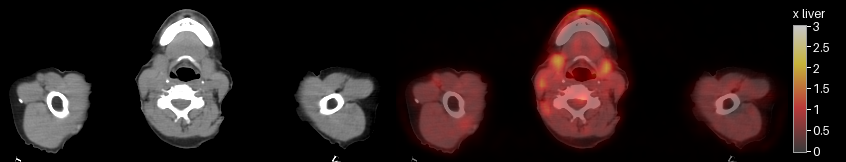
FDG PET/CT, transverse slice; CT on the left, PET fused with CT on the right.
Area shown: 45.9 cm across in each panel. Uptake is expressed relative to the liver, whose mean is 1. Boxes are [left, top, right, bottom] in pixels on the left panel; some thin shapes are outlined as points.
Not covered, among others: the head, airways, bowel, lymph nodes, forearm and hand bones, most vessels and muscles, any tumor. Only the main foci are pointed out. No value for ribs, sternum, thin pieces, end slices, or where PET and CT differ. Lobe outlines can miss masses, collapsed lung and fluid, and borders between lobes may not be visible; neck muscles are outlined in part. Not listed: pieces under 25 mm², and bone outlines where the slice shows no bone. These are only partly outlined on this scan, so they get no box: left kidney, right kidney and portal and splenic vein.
Level of the middle cervical spine.
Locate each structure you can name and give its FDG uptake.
[{"structure": "left humerus", "location": "[320, 94, 344, 114]", "uptake": "mean uptake 0.4 times the liver's"}, {"structure": "right humerus", "location": "[47, 91, 68, 117]", "uptake": "mean uptake 0.3 times the liver's"}, {"structure": "cervical vertebrae (parts of three levels)", "location": "[176, 85, 187, 90] and [158, 87, 203, 114] and [177, 112, 185, 119]"}]
A focus of increased uptake lies at the level of the middle of the neck, over 4 cm in front of the spine, at [180, 9, 203, 16]; peak uptake 1.8 times the liver's mean. A focus of increased uptake lies at the level of the middle of the neck, right of the midline, in front of the spine, at [156, 55, 166, 68]; peak uptake 1.8 times the liver's mean. A focus of increased uptake lies at the level of the middle of the neck, left of the midline, in front of the spine, at [206, 62, 214, 72]; peak uptake 1.8 times the liver's mean. A focus of increased uptake lies at the level of the middle of the neck, far right of the midline, at [144, 80, 147, 86]; peak uptake 1.5 times the liver's mean.